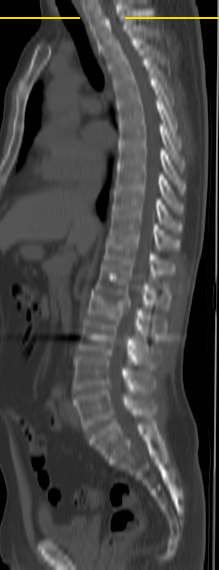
The yellow line on this side view shows where the following axial slice lies.
Level: T1.
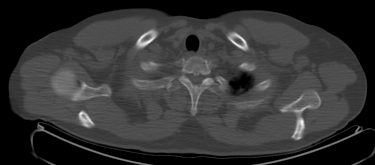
Transverse CT slice, bone window.
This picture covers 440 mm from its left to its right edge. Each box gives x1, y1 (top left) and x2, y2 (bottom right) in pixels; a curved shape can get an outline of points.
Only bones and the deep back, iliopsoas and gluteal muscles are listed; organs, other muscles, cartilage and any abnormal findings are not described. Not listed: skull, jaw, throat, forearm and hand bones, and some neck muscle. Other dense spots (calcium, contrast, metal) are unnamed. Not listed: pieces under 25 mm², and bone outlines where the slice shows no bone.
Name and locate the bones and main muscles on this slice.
Structures:
T1 vertebra: outline 180,77 187,78 193,85 199,85 203,81 211,84 200,93 194,114 190,111 192,104 190,93 180,82 and x1=182 y1=56 x2=210 y2=74
Part of T2: x1=204 y1=78 x2=223 y2=95 and x1=167 y1=82 x2=178 y2=91
Left 1st rib: x1=239 y1=60 x2=254 y2=71
Left 2nd rib: x1=255 y1=80 x2=270 y2=90 and x1=216 y1=77 x2=226 y2=88
Left 3rd rib: x1=244 y1=102 x2=256 y2=106
Right 1st rib: x1=141 y1=62 x2=159 y2=70
Right 2nd rib: x1=134 y1=77 x2=172 y2=89
Left clavicle: x1=228 y1=33 x2=249 y2=52
Right clavicle: x1=135 y1=30 x2=156 y2=52
Right humerus: x1=50 y1=67 x2=82 y2=98
Left scapula: x1=279 y1=89 x2=320 y2=139
Right scapula: x1=70 y1=82 x2=110 y2=101 and x1=76 y1=111 x2=93 y2=126
Left deep back muscles: x1=200 y1=92 x2=221 y2=116
Right deep back muscles: x1=166 y1=89 x2=188 y2=113